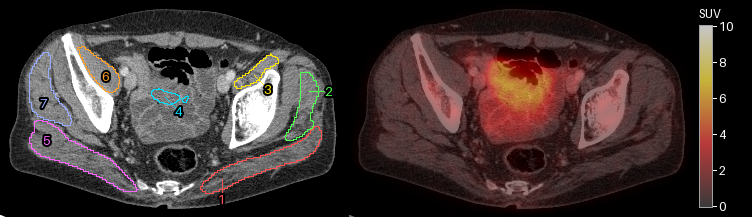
PET/CT with FDG, axial view; CT on the left, PET fused with CT on the right.
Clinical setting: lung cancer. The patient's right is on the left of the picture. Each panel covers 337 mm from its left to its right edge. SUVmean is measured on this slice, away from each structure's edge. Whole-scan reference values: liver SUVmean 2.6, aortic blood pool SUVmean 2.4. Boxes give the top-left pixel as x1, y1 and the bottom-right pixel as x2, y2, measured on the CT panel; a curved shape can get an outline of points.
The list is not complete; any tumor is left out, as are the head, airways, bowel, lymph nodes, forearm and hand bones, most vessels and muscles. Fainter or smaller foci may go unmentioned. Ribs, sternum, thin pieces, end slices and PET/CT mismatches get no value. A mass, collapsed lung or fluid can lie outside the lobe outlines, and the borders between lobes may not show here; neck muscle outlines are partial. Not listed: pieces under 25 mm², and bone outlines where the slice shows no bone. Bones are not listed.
Pelvic level.
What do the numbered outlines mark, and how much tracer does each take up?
1: left gluteus maximus, mean SUV 0.6
2: left gluteus medius, mean SUV 0.7
3: left iliopsoas muscle, mean SUV 0.8
4: bladder, SUV up to 6.2 here
5: right gluteus maximus, mean SUV 0.7
6: right iliopsoas muscle, mean SUV 0.9
7: right gluteus medius, mean SUV 0.8
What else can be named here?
Left external iliac artery: x1=226 y1=70 x2=235 y2=80
Right external iliac artery: x1=120 y1=67 x2=127 y2=76
Left external iliac vein: x1=217 y1=75 x2=230 y2=92
Right external iliac vein: x1=125 y1=73 x2=136 y2=89
Left gluteus minimus: x1=266 y1=69 x2=295 y2=136; mean SUV 0.8
Right gluteus minimus: outline 57,46 61,47 68,82 84,107 88,123 74,114 57,88 52,68 52,53; mean SUV 0.9
Increased uptake in or close to the bladder lies at x1=139 y1=61 x2=202 y2=113; SUV up to 6.2 here.